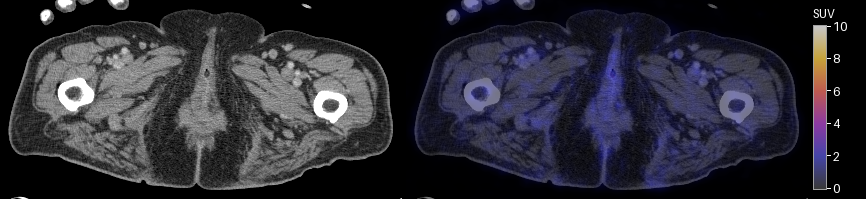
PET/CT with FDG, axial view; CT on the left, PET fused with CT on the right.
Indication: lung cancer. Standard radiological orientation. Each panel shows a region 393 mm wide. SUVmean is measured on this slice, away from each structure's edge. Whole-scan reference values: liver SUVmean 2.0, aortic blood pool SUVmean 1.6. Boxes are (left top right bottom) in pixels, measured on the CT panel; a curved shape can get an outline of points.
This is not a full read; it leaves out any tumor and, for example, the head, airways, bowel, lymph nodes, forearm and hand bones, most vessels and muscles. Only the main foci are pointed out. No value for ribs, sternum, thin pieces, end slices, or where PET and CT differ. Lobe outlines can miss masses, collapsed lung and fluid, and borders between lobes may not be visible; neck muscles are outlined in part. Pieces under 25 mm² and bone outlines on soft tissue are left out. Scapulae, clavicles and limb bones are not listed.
Upper thighs.
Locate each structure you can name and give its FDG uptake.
Left gluteus maximus (248 132 333 173): mean SUV 0.6. Right gluteus maximus, (57 123 143 165), mean SUV 0.5.